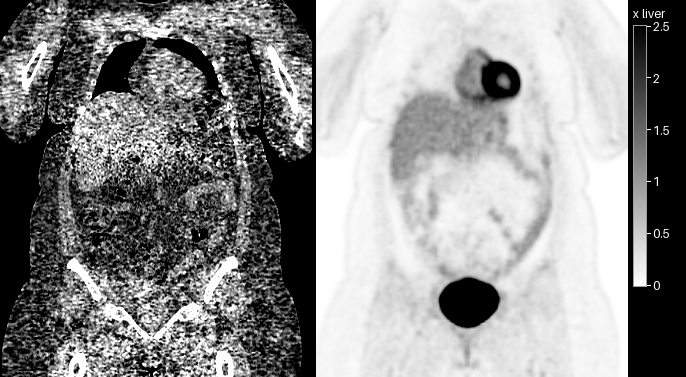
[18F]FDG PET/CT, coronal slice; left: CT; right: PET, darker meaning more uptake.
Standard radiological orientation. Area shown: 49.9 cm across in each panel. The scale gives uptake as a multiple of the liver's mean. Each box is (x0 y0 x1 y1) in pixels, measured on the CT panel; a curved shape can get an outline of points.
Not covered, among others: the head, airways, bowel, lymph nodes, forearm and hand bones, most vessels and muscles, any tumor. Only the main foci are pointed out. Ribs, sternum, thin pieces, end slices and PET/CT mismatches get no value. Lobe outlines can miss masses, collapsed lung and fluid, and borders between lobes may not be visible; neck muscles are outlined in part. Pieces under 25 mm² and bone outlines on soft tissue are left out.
The plane lies in the front part of the trunk.
| Structure | Location | Uptake |
|---|---|---|
| bladder | (136 304 169 325) | peak above the display maximum of 2.5 x liver |
| gallbladder | (105 161 121 176) | about 0.5 x liver |
| liver | (75 92 182 191) | here 1.0 times the whole liver's mean |
| middle lobe of the right lung | (93 62 132 97) | about 0.3 x liver |
| upper lobe of the left lung | outline 161,40 184,41 200,51 212,67 217,81 216,90 208,88 207,78 190,61 172,52 167,47 154,47 154,44 | about 0.2 x liver |
| upper lobe of the right lung | (103 40 144 66) | about 0.2 x liver |
| pancreas | (141 144 174 175) | about 0.6 x liver |
| stomach with its contents | (179 111 196 132) | about 0.9 x liver |
| heart muscle | (167 62 203 99) | above the display maximum of 2.5 x liver |
| left ventricle | (176 66 198 93) | about 2.1 x liver |
| right ventricle | (140 50 178 102) | about 1.3 x liver |
| left external iliac artery | (183 289 187 294) | - |
| right common iliac artery | (147 227 152 237) | - |
| right external iliac artery | (116 285 121 291) | - |
| left external iliac or femoral vein | (180 292 187 303) | - |
| right iliac vein | (117 289 126 301) | - |
| left gluteus medius | (227 271 242 306) | about 0.3 x liver |
| right gluteus medius | (60 282 71 301) | - |
| left gluteus minimus | (216 274 229 307) | about 0.3 x liver |
| right gluteus minimus | (72 273 85 298) | about 0.4 x liver |
| left iliopsoas muscle | outline 221,258 225,258 225,260 217,276 214,276 203,290 201,300 193,300 188,294 191,280 200,271 213,266 and (205 314 219 341) | about 0.3 x liver |
| right iliopsoas muscle | (86 267 115 303) and (87 320 96 338) | about 0.3 x liver |
| left acetabulum and pubis | outline 191,302 195,302 199,307 194,317 187,320 174,320 159,338 153,338 155,333 171,320 183,305 189,305 | about 0.5 x liver |
| left iliac bone | outline 230,255 234,257 237,265 223,274 213,289 210,300 204,301 205,289 214,277 218,276 | about 0.5 x liver |
| right acetabulum and pubis | outline 108,304 123,308 130,319 143,332 148,334 149,338 141,338 140,334 126,320 118,320 108,316 105,307 | about 0.7 x liver |
| right iliac bone | outline 71,258 75,258 76,262 91,279 98,290 99,300 94,300 82,277 68,267 68,261 | about 0.5 x liver |
| left femur | (215 349 232 376) and (200 311 202 316) | about 0.3 x liver |
| right femur | (68 352 85 376) | about 0.3 x liver |
| left humerus | outline 269,45 277,54 295,88 296,115 289,105 275,74 269,58 and (296 129 302 146) | about 0.3 x liver |
| right humerus | (21 41 45 90) | about 0.3 x liver |
| sternum | (143 25 168 37) | - |
| right ribs | (97 65 100 69) and (92 79 95 84) and (87 92 91 99) and (80 107 84 112) and (76 126 79 132) and (71 144 74 149) | - |
| left ribs | (183 37 190 40) and (202 50 204 55) and (212 63 215 68) and (218 75 220 80) and (221 89 225 94) and (227 104 231 109) and (230 122 232 127) | - |
On PET there is increased uptake at (123 277 182 326), in or next to the bladder (peak above the display maximum of 2.5 x liver). The bladder's uptake reaches beyond its CT outline.